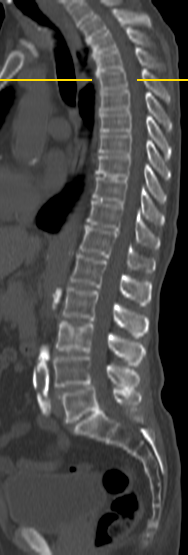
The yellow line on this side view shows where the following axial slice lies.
The line crosses the T5 vertebral body.
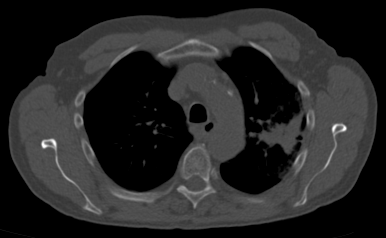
CT, axial slice, bone window.
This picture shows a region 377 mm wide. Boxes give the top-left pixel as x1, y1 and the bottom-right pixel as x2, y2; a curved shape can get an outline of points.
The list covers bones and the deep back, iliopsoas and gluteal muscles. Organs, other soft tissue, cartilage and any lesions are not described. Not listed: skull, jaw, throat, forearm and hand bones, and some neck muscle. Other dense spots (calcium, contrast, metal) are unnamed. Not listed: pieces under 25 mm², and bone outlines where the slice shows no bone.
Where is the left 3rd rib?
At x1=298 y1=81 x2=309 y2=96.
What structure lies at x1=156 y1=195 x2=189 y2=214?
Right deep back muscles.
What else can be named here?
Right scapula: outline 48,138 55,139 57,143 57,159 63,172 100,209 100,213 83,207 84,196 63,176 56,164 54,151 41,146 42,140
Left scapula: outline 334,123 342,123 346,129 336,135 336,147 327,166 309,183 306,201 295,205 307,184 327,161 334,146 331,130
Left deep back muscles: x1=199 y1=197 x2=232 y2=216
Left 4th rib: x1=307 y1=111 x2=314 y2=128
Right 2nd rib: x1=110 y1=46 x2=135 y2=67
Left 2nd rib: x1=248 y1=40 x2=272 y2=59
Right 5th rib: x1=82 y1=140 x2=93 y2=165
Sternum: x1=166 y1=39 x2=219 y2=59
Right 4th rib: x1=74 y1=114 x2=83 y2=128
Right 3rd rib: x1=74 y1=91 x2=84 y2=107
Left 5th rib: x1=293 y1=151 x2=306 y2=174 and x1=212 y1=169 x2=216 y2=179
Right 6th rib: x1=111 y1=189 x2=155 y2=201
T5 vertebra: x1=177 y1=145 x2=216 y2=207